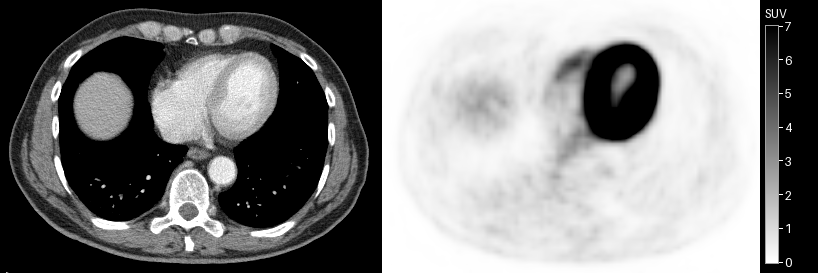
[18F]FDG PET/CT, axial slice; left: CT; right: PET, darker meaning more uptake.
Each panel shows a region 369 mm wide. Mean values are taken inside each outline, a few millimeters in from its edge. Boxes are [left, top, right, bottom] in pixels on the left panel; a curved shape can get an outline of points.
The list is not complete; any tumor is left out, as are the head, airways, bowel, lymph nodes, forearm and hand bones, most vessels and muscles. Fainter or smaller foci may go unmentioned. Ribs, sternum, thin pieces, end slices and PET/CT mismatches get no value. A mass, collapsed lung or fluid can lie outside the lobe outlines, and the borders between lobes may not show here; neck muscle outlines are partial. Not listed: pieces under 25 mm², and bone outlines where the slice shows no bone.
Level of the lung bases and upper abdomen.
Liver, [76, 74, 130, 138], SUVmean about 2.0. Left lower lobe, [219, 106, 327, 227], SUVmean about 0.5. The right lower lobe is at [59, 74, 187, 221], SUVmean about 0.6. Right middle lobe, [69, 37, 164, 99], SUVmean about 0.5. Left upper lobe, [269, 45, 327, 119], SUVmean about 0.3. Myocardium outline 248,51 265,55 275,66 279,79 278,102 272,116 256,133 239,141 229,141 208,124 203,109 222,69 237,55: over SUV 7, where the scale ends. The right atrium is at [151, 83, 201, 141], SUVmean about 1.4. The left ventricle is at [216, 59, 270, 131], over SUV 7, where the scale ends. Right ventricle, [169, 52, 239, 113], SUVmean about 5.4. Aorta [208, 155, 236, 185]: SUVmean about 1.1. Inferior vena cava at [160, 129, 190, 142]. Left deep back muscles [194, 231, 245, 251]: SUVmean about 0.8. Right deep back muscles, [129, 229, 181, 248], SUVmean about 0.7. The vertebrae (parts of two levels) are at [151, 169, 222, 236] and [185, 236, 193, 250], SUVmean about 1.1. Right ribs at [65, 51, 81, 67] and [51, 82, 61, 101] and [52, 117, 58, 138] and [56, 157, 70, 193] and [92, 219, 128, 228]. Left ribs: [302, 54, 316, 68] and [325, 88, 333, 105] and [328, 123, 333, 145] and [316, 165, 329, 196] and [251, 222, 292, 236].